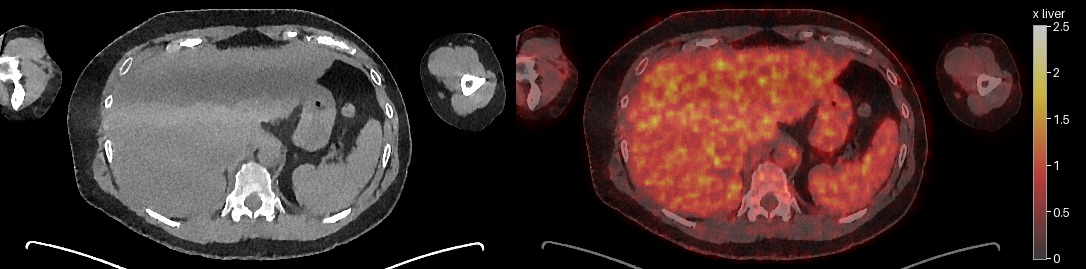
18F-FDG PET/CT, transverse slice; CT on the left, PET fused with CT on the right.
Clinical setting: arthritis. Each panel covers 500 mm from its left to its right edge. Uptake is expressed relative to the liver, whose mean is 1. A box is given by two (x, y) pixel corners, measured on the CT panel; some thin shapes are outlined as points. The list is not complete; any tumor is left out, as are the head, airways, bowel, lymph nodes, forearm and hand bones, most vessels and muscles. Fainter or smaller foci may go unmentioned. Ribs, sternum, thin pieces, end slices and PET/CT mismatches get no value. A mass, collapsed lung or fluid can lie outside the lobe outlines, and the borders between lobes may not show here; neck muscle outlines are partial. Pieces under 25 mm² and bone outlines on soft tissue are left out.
The slice passes through the abdomen.
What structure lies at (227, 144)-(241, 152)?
IVC.
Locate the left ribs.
At (371, 70)-(380, 84) and (386, 105)-(391, 118) and (383, 145)-(390, 167) and (274, 198)-(281, 208) and (323, 210)-(348, 223).
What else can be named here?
Liver: (110, 43)-(331, 217); mean uptake on this slice 1.0 times the whole liver's mean
Right paraspinal muscles: (192, 219)-(248, 239); about 0.3 x liver
Left paraspinal muscles: (258, 217)-(319, 239); about 0.3 x liver
Portal or splenic vein: (327, 152)-(341, 160)
Left humerus: (461, 73)-(486, 95); about 0.3 x liver
Vertebra: (232, 163)-(273, 219); about 0.8 x liver
Stomach with its contents: (295, 82)-(335, 149); about 0.9 x liver
Aorta: (258, 139)-(280, 164); about 0.7 x liver
Spleen: (293, 119)-(383, 212); about 0.9 x liver
Right ribs: (120, 57)-(131, 73) and (104, 96)-(111, 107) and (106, 140)-(111, 162) and (223, 198)-(233, 213) and (147, 210)-(180, 226)
Right humerus: (0, 56)-(23, 111); about 0.2 x liver